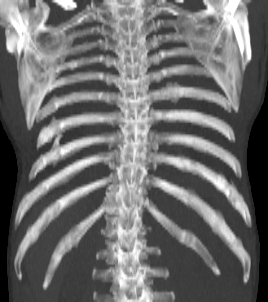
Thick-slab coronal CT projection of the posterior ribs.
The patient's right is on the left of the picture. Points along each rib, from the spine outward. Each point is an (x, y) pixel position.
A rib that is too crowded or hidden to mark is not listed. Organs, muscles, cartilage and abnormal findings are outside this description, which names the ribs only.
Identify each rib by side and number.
Right 1st rib: (96, 9) (77, 15)
Right 2nd rib: (97, 18)
Right 3rd rib: (99, 30) (79, 33)
Right 4th rib: (101, 44) (80, 49)
Right 5th rib: (102, 59) (82, 62)
Right 6th rib: (103, 76) (82, 76) (62, 81)
Right 7th rib: (104, 96) (84, 96) (63, 100)
Right 8th rib: (106, 118) (85, 118) (64, 125)
Right 9th rib: (106, 139) (84, 142) (62, 152)
Right 10th rib: (103, 158) (81, 164) (58, 178)
Right 11th rib: (99, 183) (77, 194) (54, 209)
Right 12th rib: (95, 215) (75, 235) (56, 256)
Left 1st rib: (176, 6)
Left 3rd rib: (157, 25)
Left 4th rib: (158, 40) (178, 37)
Left 5th rib: (160, 55) (181, 51)
Left 6th rib: (162, 74) (182, 70) (203, 72)
Left 7th rib: (163, 93) (183, 91) (204, 95)
Left 8th rib: (164, 115) (185, 115) (206, 120)
Left 9th rib: (164, 138) (185, 140) (205, 146)
Left 10th rib: (161, 158) (182, 163) (201, 170)
Left 11th rib: (158, 181) (177, 191) (196, 202)
Left 12th rib: (154, 211) (174, 229) (196, 244)